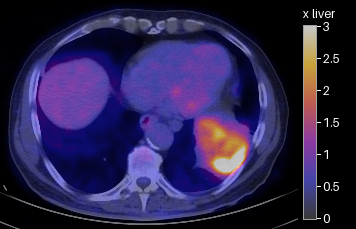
PET/CT with FDG, transverse slice; PET fused with CT.
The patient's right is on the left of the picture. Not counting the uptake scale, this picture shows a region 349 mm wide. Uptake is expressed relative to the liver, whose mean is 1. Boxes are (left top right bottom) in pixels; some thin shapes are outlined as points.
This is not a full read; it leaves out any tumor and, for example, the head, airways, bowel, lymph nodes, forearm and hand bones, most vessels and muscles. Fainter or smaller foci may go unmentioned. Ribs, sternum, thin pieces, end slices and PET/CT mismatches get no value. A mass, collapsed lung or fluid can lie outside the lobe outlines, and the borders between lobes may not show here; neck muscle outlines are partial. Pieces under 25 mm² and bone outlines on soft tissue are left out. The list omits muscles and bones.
Level of the lung bases and upper abdomen.
| Structure | Location | Uptake |
|---|---|---|
| liver | (39 59 109 128) | here 0.9 times the whole liver's mean |
| left lower lobe | (163 120 219 191) | mean uptake 0.5 times the liver's |
| right lower lobe | (39 100 141 192) | mean uptake 0.4 times the liver's |
| right middle lobe | (48 28 139 86) | mean uptake 0.2 times the liver's |
| left upper lobe | outline 226,40 241,51 253,70 258,91 258,118 244,113 240,105 245,97 240,55 | - |
| myocardium | outline 205,44 216,45 226,53 230,72 219,96 208,108 198,114 185,115 181,110 202,103 215,87 224,67 221,56 210,49 199,51 187,62 180,76 168,88 167,95 164,93 163,83 185,54 | - |
| left atrium | (162 99 179 112) | - |
| right atrium | (121 62 161 108) | mean uptake 0.7 times the liver's |
| left ventricle | (168 50 223 109) | mean uptake 0.9 times the liver's |
| right ventricle | (139 40 199 85) | mean uptake 0.6 times the liver's |
| aorta | (145 123 172 149) | mean uptake 0.7 times the liver's |
| inferior vena cava | (136 105 152 109) | - |
An area of increased uptake lies in the lower chest or upper abdomen, left of the midline, next to a left rib, covering (206 124 246 173); peak over 3 x liver, where the scale ends. There is a focus of increased uptake in the lower chest or upper abdomen, left of the midline (peak uptake 1.7 times the liver's mean), at (198 137 204 151).